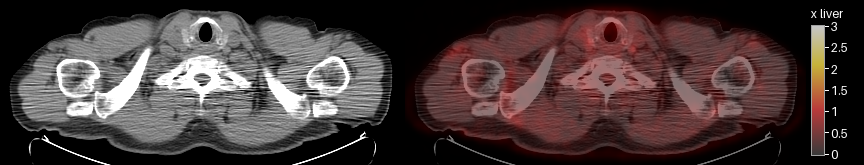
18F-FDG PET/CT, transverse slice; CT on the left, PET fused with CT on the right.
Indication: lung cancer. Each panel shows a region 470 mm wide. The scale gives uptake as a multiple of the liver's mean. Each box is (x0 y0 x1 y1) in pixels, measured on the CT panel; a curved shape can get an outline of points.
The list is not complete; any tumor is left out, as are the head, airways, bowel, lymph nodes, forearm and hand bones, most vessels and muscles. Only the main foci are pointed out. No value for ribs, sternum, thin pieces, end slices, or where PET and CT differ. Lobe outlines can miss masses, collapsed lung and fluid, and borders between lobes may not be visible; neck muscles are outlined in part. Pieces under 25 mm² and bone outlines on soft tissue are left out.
Lower neck and top of the chest.
| Structure | Location | Uptake |
|---|---|---|
| left lobe of the thyroid | (219 34 227 47) | - |
| right lobe of the thyroid | (182 29 190 46) | - |
| left paraspinal muscles | (206 93 231 119) | about 0.4 x liver |
| right paraspinal muscles | (169 90 195 116) | about 0.4 x liver |
| left clavicle | (270 81 309 117) | about 0.3 x liver |
| right clavicle | outline 146,52 145,63 133,92 121,106 105,116 100,116 94,107 94,94 108,93 116,88 | about 0.4 x liver |
| left humerus | (307 56 348 96) | about 0.2 x liver |
| right humerus | (57 59 99 99) | about 0.3 x liver |
| left scapula | (312 96 335 115) | about 0.3 x liver |
| right scapula | (69 99 93 114) | about 0.3 x liver |
| vertebrae (parts of two levels) | (188 55 216 65) and outline 190,68 215,69 221,79 231,81 235,87 232,90 210,89 201,102 200,94 190,86 176,89 168,87 172,80 185,75 | about 0.4 x liver |
| right rib | outline 184,61 184,69 165,84 158,84 155,81 160,75 174,69 | - |
| left rib | outline 223,65 248,82 247,86 241,87 226,71 220,70 219,66 | - |